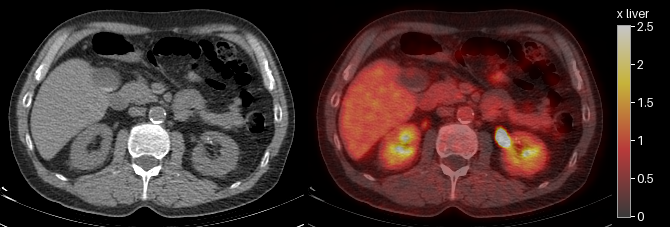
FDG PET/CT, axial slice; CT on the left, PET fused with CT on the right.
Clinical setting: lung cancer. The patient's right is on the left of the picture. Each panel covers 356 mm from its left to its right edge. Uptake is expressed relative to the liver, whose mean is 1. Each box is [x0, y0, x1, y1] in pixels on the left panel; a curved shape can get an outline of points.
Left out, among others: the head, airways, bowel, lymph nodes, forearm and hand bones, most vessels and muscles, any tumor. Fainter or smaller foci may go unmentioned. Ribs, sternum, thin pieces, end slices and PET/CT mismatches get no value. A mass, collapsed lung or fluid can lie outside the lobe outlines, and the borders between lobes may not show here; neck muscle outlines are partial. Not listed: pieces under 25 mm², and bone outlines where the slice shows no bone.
The slice passes through the abdomen.
On this slice:
- Gallbladder: [93, 67, 119, 89]; mean uptake 0.4 times the liver's
- Left kidney: [192, 131, 238, 175]; mean uptake 1.2 times the liver's
- Right kidney: [70, 124, 111, 169]; mean uptake 1.3 times the liver's
- Liver: [30, 58, 110, 159]; here 1.0 times the whole liver's mean
- Pancreas: [126, 80, 156, 103]; mean uptake 0.7 times the liver's
- Stomach: [112, 39, 141, 60]; mean uptake 0.4 times the liver's
- Aorta: [148, 106, 165, 121]; mean uptake 0.8 times the liver's
- Inferior vena cava: [129, 107, 144, 115]
- Left deep back muscles: [150, 176, 208, 205]; mean uptake 0.4 times the liver's
- Right deep back muscles: [77, 175, 141, 203]; mean uptake 0.3 times the liver's
- Left psoas: [169, 133, 182, 166]
- Right psoas: [114, 133, 125, 162]
- Vertebra: [128, 125, 168, 158] and outline 133,165 141,168 145,172 159,167 157,173 151,175 147,180 144,198 143,178 135,172; mean uptake 0.6 times the liver's
- Right ribs: [35, 66, 41, 79] and [23, 94, 30, 106] and [26, 135, 31, 149] and [56, 175, 65, 180]
- Left ribs: [275, 107, 281, 121] and [261, 153, 268, 166] and [231, 183, 239, 187]
On PET there is increased uptake at [187, 128, 202, 147] and [215, 150, 227, 156], in or next to the left kidney (highest among them: peak over 2.5 x liver, where the scale ends). Increased uptake in or close to the right kidney lies at [86, 146, 101, 153] and [93, 134, 101, 142]; brightest of these: peak over 2.5 x liver, where the scale ends.